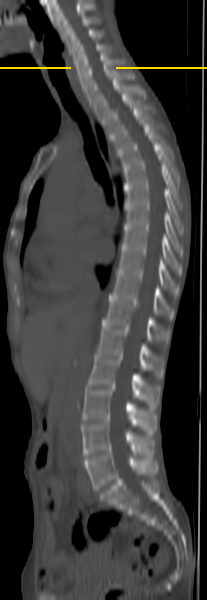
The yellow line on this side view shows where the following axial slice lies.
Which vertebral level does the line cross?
The line runs through the body of C6.
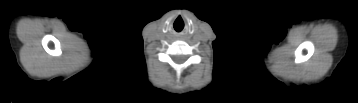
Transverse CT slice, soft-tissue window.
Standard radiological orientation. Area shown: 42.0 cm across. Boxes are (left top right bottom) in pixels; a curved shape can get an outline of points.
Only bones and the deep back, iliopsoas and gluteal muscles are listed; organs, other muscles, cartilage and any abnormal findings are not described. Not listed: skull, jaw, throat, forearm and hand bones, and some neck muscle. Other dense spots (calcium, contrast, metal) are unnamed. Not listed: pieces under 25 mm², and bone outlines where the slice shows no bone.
Anatomy:
- C6 vertebra: (157 41 199 52)
- Left humerus: (296 41 314 62)
- Right humerus: (42 35 60 55)
- Left deep back muscles (part): (185 73 196 84)
- Right deep back muscles (part): (157 68 170 80)